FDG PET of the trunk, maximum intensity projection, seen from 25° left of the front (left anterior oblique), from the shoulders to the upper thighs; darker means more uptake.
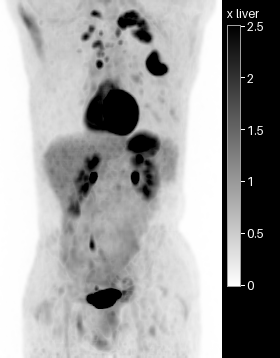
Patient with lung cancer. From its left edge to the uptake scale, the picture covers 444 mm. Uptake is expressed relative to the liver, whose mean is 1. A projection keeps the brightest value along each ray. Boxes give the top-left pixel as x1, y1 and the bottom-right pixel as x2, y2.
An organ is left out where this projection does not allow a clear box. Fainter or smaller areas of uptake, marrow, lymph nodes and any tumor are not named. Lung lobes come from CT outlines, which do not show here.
Organs that stand out:
Heart: x1=78 y1=77 x2=139 y2=138; peak above 2.5 times the liver's mean, the top of the scale
Liver: x1=41 y1=132 x2=138 y2=218; projected value about 1.1 x the liver's mean
Spleen: x1=142 y1=135 x2=177 y2=190; projected value about 0.9 x the liver's mean
Right kidney: x1=68 y1=149 x2=104 y2=205; peak above 2.5 times the liver's mean, the top of the scale
Left kidney: x1=125 y1=142 x2=162 y2=205; peak above 2.5 times the liver's mean, the top of the scale
Urinary bladder: x1=83 y1=287 x2=124 y2=308; peak above 2.5 times the liver's mean, the top of the scale
There is a focus of increased uptake in the left lung field, in or next to the left lower lobe (peak above 2.5 times the liver's mean, the top of the scale), at x1=145 y1=49 x2=168 y2=74. An area of increased uptake lies in the chest, left of the midline, covering x1=115 y1=9 x2=153 y2=43; peak above 2.5 times the liver's mean, the top of the scale. There is a focus of increased uptake in the left lung field, in or next to the left upper lobe (peak above 2.5 times the liver's mean, the top of the scale), at x1=95 y1=60 x2=103 y2=69. There is a focus of increased uptake in the chest, right of the midline (peak above 2.5 times the liver's mean, the top of the scale), at x1=90 y1=9 x2=102 y2=17. There is a focus of increased uptake in the chest, right of the midline (peak above 2.5 times the liver's mean, the top of the scale), at x1=81 y1=24 x2=96 y2=39. A focus of increased uptake lies in the chest, right of the midline, at x1=91 y1=39 x2=104 y2=57; peak uptake 2.3 times the liver's mean.
Further areas of uptake project over the abdomen or pelvis at x1=69 y1=204 x2=79 y2=213; peak uptake 2.1 times the liver's mean.